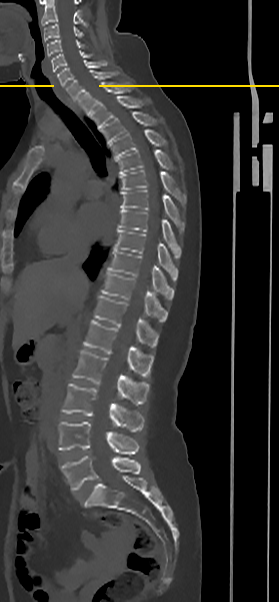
The yellow line on this side view shows where the following axial slice lies.
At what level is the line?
The slice is at C7.
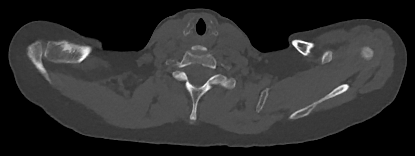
CT, axial slice, bone window.
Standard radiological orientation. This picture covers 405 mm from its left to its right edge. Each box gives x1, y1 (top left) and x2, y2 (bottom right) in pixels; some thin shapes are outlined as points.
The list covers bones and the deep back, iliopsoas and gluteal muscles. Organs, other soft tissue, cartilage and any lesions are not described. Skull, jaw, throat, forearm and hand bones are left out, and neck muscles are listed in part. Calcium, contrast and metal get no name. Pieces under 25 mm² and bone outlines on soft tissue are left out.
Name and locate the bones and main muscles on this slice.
Structures:
Part of C6: x1=193 y1=46 x2=203 y2=50
C7: x1=166 y1=52 x2=226 y2=67
Part of T1: outline 176,71 183,72 193,88 201,88 215,75 234,78 235,87 232,90 213,88 201,97 195,111 197,117 192,122 189,119 192,100 181,81 170,76
Left clavicle: x1=291 y1=38 x2=312 y2=54
Right clavicle: x1=44 y1=43 x2=95 y2=62
Left humerus: x1=353 y1=38 x2=378 y2=67
Left scapula: outline 339,84 347,84 349,88 337,96 322,100 304,116 288,119 291,112 318,100 and x1=319 y1=48 x2=344 y2=65
Right scapula: outline 33,40 40,41 43,68 59,91 47,85 27,62 24,54 26,46
Left paraspinal muscles: x1=200 y1=90 x2=230 y2=120
Right paraspinal muscles: x1=160 y1=86 x2=187 y2=115